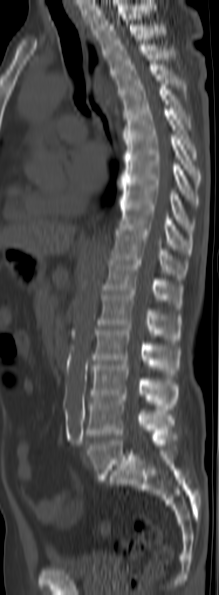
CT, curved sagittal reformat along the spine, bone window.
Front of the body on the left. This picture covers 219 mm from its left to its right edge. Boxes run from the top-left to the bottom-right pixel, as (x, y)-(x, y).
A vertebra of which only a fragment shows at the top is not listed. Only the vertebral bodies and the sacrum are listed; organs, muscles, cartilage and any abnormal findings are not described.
C7: (80, 0)-(95, 14) (only partly shown). T1: (89, 14)-(107, 30). T2 at (98, 30)-(118, 49). T3 at (108, 49)-(129, 69). T4: (116, 68)-(138, 89). T5: (121, 90)-(147, 109). T6 at (124, 110)-(154, 134). The T7 vertebra is at (128, 135)-(157, 154). The T8 vertebra is at (125, 155)-(158, 179). The T9 vertebra is at (124, 180)-(157, 204). T10 at (119, 205)-(152, 234). T11 at (112, 235)-(145, 264). The T12 vertebra is at (104, 265)-(137, 294). The L1 vertebra is at (101, 295)-(133, 324). L2: (95, 330)-(129, 359). L3: (94, 365)-(128, 394). L4: (88, 405)-(123, 434). L5: (89, 440)-(122, 476). The sacrum and coccyx are at (110, 450)-(199, 584).